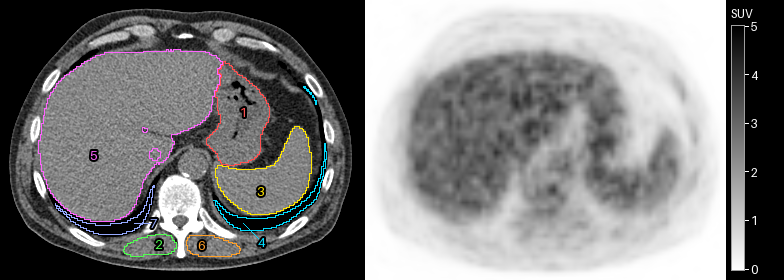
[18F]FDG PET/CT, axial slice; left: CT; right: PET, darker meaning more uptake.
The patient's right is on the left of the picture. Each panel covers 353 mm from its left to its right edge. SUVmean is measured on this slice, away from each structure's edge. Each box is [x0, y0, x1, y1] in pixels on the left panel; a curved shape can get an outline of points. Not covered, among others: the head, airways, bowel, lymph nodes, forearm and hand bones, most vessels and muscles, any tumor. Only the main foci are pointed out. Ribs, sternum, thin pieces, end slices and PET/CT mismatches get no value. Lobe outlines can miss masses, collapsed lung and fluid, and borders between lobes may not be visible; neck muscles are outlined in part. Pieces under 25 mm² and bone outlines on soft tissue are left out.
Level of the lung bases and upper abdomen.
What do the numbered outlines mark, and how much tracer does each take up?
1: stomach, SUVmean 2.6
2: right deep back muscles, SUVmean 1.0
3: spleen, SUVmean 2.6
4: left lower lobe
5: liver, SUVmean 2.9
6: left deep back muscles, SUVmean 1.1
7: right lower lobe
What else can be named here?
Aorta: [178, 151, 208, 177]; SUVmean 2.5
Inferior vena cava: [150, 149, 159, 159]
Vertebrae (parts of two levels): [160, 177, 202, 228] and [164, 226, 202, 256]; SUVmean 2.5
Right ribs: [43, 69, 59, 90] and [30, 117, 39, 140] and [33, 171, 45, 196] and [143, 210, 160, 232] and [69, 228, 103, 245]
Left ribs: [306, 74, 322, 96] and [324, 120, 333, 142] and [323, 169, 333, 188] and outline 202,209 215,223 236,236 229,238 208,229 199,215 and [281, 217, 306, 236]